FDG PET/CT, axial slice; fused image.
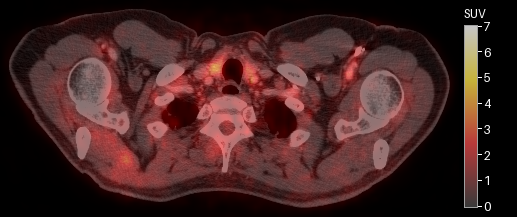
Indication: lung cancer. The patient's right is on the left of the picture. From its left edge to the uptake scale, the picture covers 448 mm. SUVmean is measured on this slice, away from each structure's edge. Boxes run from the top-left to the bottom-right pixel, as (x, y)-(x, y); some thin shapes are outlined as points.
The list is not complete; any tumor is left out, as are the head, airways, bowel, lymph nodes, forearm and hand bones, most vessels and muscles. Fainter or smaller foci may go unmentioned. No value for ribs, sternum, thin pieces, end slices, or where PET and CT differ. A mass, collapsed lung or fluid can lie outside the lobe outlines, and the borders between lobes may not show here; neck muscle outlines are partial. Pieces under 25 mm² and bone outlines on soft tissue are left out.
The slice passes through the thoracic inlet.
Outlined structures:
Upper lobe of the left lung: (265, 102)-(295, 136)
Upper lobe of the right lung: (164, 100)-(197, 127)
Left lobe of the thyroid: (240, 54)-(257, 80)
Right lobe of the thyroid: (209, 52)-(227, 79)
Left paraspinal muscles: (233, 142)-(263, 169); mean SUV 1.1
Right paraspinal muscles: (188, 137)-(220, 167); mean SUV 1.5
Left clavicle: (278, 64)-(307, 87); mean SUV 0.7
Right clavicle: (156, 65)-(182, 86); mean SUV 0.9
Left humerus: (360, 70)-(403, 121); mean SUV 0.6
Right humerus: (67, 58)-(111, 106); mean SUV 0.5
Left scapula: (335, 106)-(387, 139) and (373, 139)-(389, 168); mean SUV 0.8
Right scapula: (76, 99)-(128, 132) and (75, 127)-(90, 157); mean SUV 1.0
Vertebrae (parts of two levels): (211, 96)-(246, 109) and outline (211, 114) (241, 116) (252, 133) (230, 148) (224, 172) (221, 147) (212, 136) (201, 132); mean SUV 1.6
Right ribs: (154, 94)-(172, 104) and (196, 105)-(209, 118) and (148, 122)-(166, 136)
Left ribs: (285, 97)-(303, 110) and (245, 107)-(257, 121) and (291, 130)-(307, 146)